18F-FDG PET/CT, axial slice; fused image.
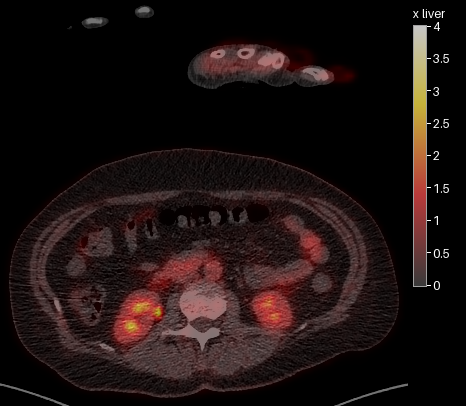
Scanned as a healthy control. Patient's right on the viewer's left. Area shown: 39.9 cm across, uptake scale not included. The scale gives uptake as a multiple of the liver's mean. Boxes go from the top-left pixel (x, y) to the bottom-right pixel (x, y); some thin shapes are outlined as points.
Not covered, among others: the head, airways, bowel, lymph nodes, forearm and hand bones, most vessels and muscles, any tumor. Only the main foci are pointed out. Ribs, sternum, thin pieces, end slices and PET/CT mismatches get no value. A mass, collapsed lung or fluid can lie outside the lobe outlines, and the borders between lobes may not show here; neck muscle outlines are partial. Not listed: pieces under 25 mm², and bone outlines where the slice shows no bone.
Abdominal level.
On this slice:
Left kidney: (251, 290) to (293, 328); about 1.3 x liver
Right kidney: (113, 290) to (158, 343); about 1.4 x liver
Aorta: (204, 261) to (221, 280); about 0.8 x liver
IVC: (176, 270) to (192, 282)
Left paraspinal muscles: (207, 336) to (271, 374); about 0.2 x liver
Right paraspinal muscles: (129, 341) to (197, 377); about 0.2 x liver
Left psoas muscle: (226, 298) to (239, 324)
Right psoas muscle: (163, 296) to (179, 326); about 0.2 x liver
Vertebra: (180, 291) to (225, 320) and outline (187, 325) (200, 333) (205, 333) (210, 328) (217, 328) (219, 334) (207, 338) (203, 347) (196, 337) (163, 334) (163, 331) (177, 331); about 0.6 x liver
Right ribs: (55, 299) to (60, 310) and (100, 344) to (112, 349)
Increased uptake in or close to the right kidney lies at (126, 321) to (136, 331), (133, 303) to (148, 312) and (154, 308) to (160, 316); brightest of these: up to 3.2 x liver.